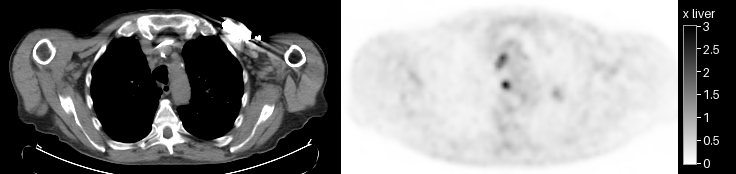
FDG PET/CT, axial view; CT on the left, PET in inverted gray scale on the right.
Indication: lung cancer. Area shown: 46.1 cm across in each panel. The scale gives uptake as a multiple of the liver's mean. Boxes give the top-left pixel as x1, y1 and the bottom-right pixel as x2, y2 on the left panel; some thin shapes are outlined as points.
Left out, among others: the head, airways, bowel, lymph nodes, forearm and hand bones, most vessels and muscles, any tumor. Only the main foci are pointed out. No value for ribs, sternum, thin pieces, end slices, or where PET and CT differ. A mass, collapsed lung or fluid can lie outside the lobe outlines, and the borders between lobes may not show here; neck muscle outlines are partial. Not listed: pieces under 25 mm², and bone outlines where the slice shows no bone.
Thoracic level.
[{"structure": "left lower lobe", "location": "x1=178 y1=100 x2=239 y2=139", "uptake": "mean uptake 0.3 times the liver's"}, {"structure": "right lower lobe", "location": "x1=103 y1=106 x2=156 y2=142", "uptake": "mean uptake 0.2 times the liver's"}, {"structure": "left upper lobe", "location": "x1=182 y1=36 x2=243 y2=104", "uptake": "mean uptake 0.2 times the liver's"}, {"structure": "right upper lobe", "location": "x1=91 y1=38 x2=160 y2=125", "uptake": "mean uptake 0.2 times the liver's"}, {"structure": "aorta", "location": "x1=171 y1=66 x2=190 y2=105"}, {"structure": "left deep back muscles", "location": "x1=174 y1=144 x2=194 y2=155", "uptake": "mean uptake 0.4 times the liver's"}, {"structure": "right deep back muscles", "location": "x1=145 y1=144 x2=166 y2=155", "uptake": "mean uptake 0.6 times the liver's"}, {"structure": "left clavicle", "location": "x1=185 y1=24 x2=195 y2=36"}, {"structure": "right clavicle", "location": "x1=139 y1=24 x2=152 y2=38"}, {"structure": "left humerus", "location": "x1=285 y1=45 x2=304 y2=66", "uptake": "mean uptake 0.3 times the liver's"}, {"structure": "right humerus", "location": "x1=33 y1=39 x2=55 y2=64", "uptake": "mean uptake 0.3 times the liver's"}, {"structure": "left scapula", "location": "outline 266,104 272,106 270,114 256,126 252,135 242,145 231,150 232,147 241,144 250,136"}, {"structure": "right scapula", "location": "outline 61,97 70,98 79,124 89,138 102,146 103,150 96,147 90,141 76,122 74,115 64,109"}, {"structure": "sternum", "location": "x1=143 y1=14 x2=191 y2=29"}, {"structure": "vertebrae (parts of two levels)", "location": "x1=154 y1=101 x2=177 y2=122 and outline 164,124 175,124 177,133 187,141 175,142 171,145 156,143 143,148 147,141 157,135 158,127 and x1=167 y1=145 x2=172 y2=153", "uptake": "mean uptake 0.6 times the liver's"}, {"structure": "right ribs", "location": "x1=119 y1=29 x2=130 y2=36 and x1=94 y1=45 x2=104 y2=61 and x1=86 y1=74 x2=90 y2=86 and x1=87 y1=96 x2=91 y2=108 and x1=93 y1=118 x2=100 y2=129 and outline 153,125 155,125 157,132 132,147 114,148 110,145 111,142 139,142 150,134"}, {"structure": "left ribs", "location": "x1=227 y1=43 x2=236 y2=56 and x1=243 y1=71 x2=246 y2=82 and x1=242 y1=94 x2=246 y2=106 and x1=235 y1=115 x2=242 y2=126 and x1=177 y1=122 x2=189 y2=134 and x1=214 y1=136 x2=231 y2=146"}]
There is a focus of increased uptake in the chest, near the midline, next to the aorta (peak uptake 2.9 times the liver's mean), at x1=161 y1=81 x2=169 y2=88. There is a focus of increased uptake in the chest, near the midline (peak uptake 2.2 times the liver's mean), at x1=156 y1=54 x2=165 y2=67.